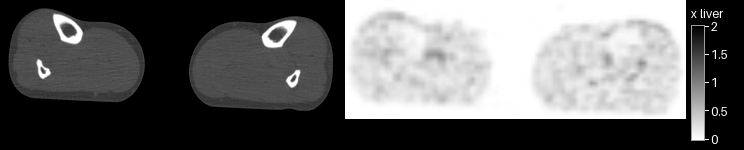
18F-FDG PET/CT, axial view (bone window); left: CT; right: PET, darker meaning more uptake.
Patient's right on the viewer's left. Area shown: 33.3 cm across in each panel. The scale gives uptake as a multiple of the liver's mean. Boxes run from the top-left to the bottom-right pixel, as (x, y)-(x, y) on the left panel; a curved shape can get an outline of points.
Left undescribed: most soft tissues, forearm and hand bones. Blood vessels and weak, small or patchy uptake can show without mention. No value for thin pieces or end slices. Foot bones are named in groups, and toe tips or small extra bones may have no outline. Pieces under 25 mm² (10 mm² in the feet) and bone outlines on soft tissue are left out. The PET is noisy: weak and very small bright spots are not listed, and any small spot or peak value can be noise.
Lower legs.
Left fibula at (286, 69)-(300, 87). The right fibula is at (36, 59)-(50, 78). Left tibia (261, 19)-(296, 49): about 0.1 x liver. The right tibia is at (52, 13)-(83, 45), about 0.2 x liver.